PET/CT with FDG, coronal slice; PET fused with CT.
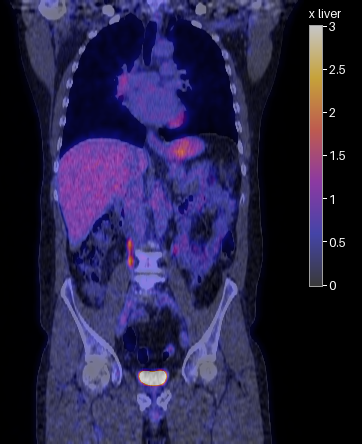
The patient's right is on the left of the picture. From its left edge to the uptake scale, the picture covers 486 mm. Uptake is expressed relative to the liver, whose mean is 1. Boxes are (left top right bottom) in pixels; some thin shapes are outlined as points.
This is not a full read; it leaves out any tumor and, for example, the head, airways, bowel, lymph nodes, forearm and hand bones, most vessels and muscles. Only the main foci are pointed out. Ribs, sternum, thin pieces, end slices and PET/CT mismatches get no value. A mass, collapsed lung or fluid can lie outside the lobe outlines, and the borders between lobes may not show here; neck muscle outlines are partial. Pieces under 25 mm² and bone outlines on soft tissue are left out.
The plane lies in the middle of the trunk.
Urinary bladder (136 372 168 387): peak above 3 times the liver's mean, the top of the scale. Liver, (57 138 147 249), mean uptake on this slice 1.0 times the whole liver's mean. Left lower lobe (161 116 236 140): mean uptake 0.2 times the liver's. Right lower lobe, (60 109 144 155), mean uptake 0.3 times the liver's. The right middle lobe is at (67 88 125 115), mean uptake 0.3 times the liver's. Left upper lobe, (167 19 233 118), mean uptake 0.2 times the liver's. Right upper lobe, (70 16 143 99), mean uptake 0.3 times the liver's. Pancreas, (168 163 185 180), mean uptake 0.7 times the liver's. Stomach: (156 141 176 158) and (185 138 203 158). Myocardium: (170 109 182 127). The left atrium is at (131 88 175 121), mean uptake 0.7 times the liver's. Aorta (150 188 167 237) and (155 41 173 55): mean uptake 0.7 times the liver's. The left iliac artery is at outline 163,291 166,291 170,299 173,300 176,309 178,310 180,315 178,315 178,313 175,312 174,309 170,309 170,306 164,299. Left iliac vein at (151 291 164 305). The left external iliac vein is at (179 331 187 346). Right iliac vein at outline 131,285 134,285 132,305 126,313 122,334 120,337 116,337 116,325 119,319 122,318 127,291. Inferior vena cava, (127 166 146 240) and (130 147 136 158), mean uptake 0.8 times the liver's. Portal and splenic vein: (166 175 170 177). The pulmonary artery is at (122 72 157 90) and (160 66 173 74), mean uptake 0.6 times the liver's. Left gluteus medius (228 300 247 359): mean uptake 0.2 times the liver's. The right gluteus medius is at (50 300 68 371), mean uptake 0.3 times the liver's. The left gluteus minimus is at (220 313 235 365), mean uptake 0.2 times the liver's. Right gluteus minimus, (66 310 80 362), mean uptake 0.3 times the liver's. Left iliopsoas outline 172,266 174,266 183,281 184,287 192,300 194,310 204,310 205,306 209,306 212,300 215,299 219,288 222,288 222,296 216,315 211,319 210,324 203,331 199,340 193,343 192,346 188,343 187,328 185,327 184,319 180,315 171,287 and (211 372 225 399): mean uptake 0.2 times the liver's. Right iliopsoas, outline 123,260 126,260 127,263 126,290 121,312 113,331 113,340 111,343 105,343 103,338 97,334 97,331 88,324 79,312 75,294 77,299 86,306 87,310 102,310 108,281 116,266 122,263 and (84 394 93 402), mean uptake 0.3 times the liver's. Left ilium and acetabulum, outline 226,278 230,278 233,284 236,285 236,293 226,306 222,316 214,359 208,359 207,362 203,363 194,380 185,380 182,377 182,366 187,353 191,347 198,344 201,338 204,337 217,315, mean uptake 0.4 times the liver's. The left pubic bone is at (157 391 170 409), mean uptake 0.4 times the liver's. Right ilium and acetabulum outline 66,278 69,278 70,281 77,312 80,313 83,321 95,331 95,334 99,335 104,343 111,347 115,353 121,369 119,384 113,384 110,371 105,371 100,365 88,365 86,362 86,350 78,325 70,312 69,306 61,296: mean uptake 0.4 times the liver's. The right pubic bone is at (137 394 150 409), mean uptake 0.5 times the liver's. Left clavicle: (196 6 205 15). Right clavicle at (103 6 113 15). Left femur: (199 363 216 380). The right femur is at (83 363 109 390), mean uptake 0.2 times the liver's. Left humerus: (253 0 261 8). Right humerus, (39 0 65 18), mean uptake 0.2 times the liver's. The vertebrae (parts of three levels) are at (147 0 160 8) and (136 250 160 271) and (135 275 163 290). Right ribs: (110 16 118 24) and (89 31 96 37) and (79 47 84 52) and (73 63 77 71) and (67 81 72 87) and (63 100 67 105) and (60 119 65 127) and (57 138 61 149) and (54 159 57 171) and (53 191 57 199). Left ribs at (192 22 200 27) and (212 34 218 43) and (222 50 227 58) and (226 66 230 74) and (230 84 235 93) and (234 103 239 112) and (235 122 241 130) and (238 141 241 152) and (242 166 245 174) and (240 194 244 205).
Further areas of uptake in the abdomen or pelvis: (129 260 131 262); peak uptake 2.3 times the liver's mean.